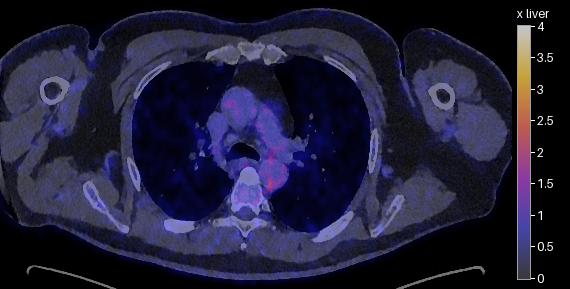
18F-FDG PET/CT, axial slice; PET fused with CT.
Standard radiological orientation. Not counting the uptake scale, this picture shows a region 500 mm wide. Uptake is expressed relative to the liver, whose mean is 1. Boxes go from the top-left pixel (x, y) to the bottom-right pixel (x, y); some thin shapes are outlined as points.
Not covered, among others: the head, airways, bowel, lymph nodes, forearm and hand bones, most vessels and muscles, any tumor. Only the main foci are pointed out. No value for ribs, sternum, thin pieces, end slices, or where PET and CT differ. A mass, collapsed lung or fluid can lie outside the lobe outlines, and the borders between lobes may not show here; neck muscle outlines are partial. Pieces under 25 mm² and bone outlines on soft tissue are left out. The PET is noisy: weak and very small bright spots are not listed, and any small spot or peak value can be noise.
Thoracic level.
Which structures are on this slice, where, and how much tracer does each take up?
Anatomy and uptake:
Left lower lobe: (272, 178) to (344, 232); mean uptake 0.3 times the liver's
Right lower lobe: (167, 178) to (232, 220); mean uptake 0.3 times the liver's
Left upper lobe: (275, 57) to (370, 208); mean uptake 0.2 times the liver's
Right upper lobe: (132, 61) to (234, 213); mean uptake 0.2 times the liver's
Aorta: (221, 86) to (255, 123) and (259, 160) to (287, 189); mean uptake 1.0 times the liver's
Pulmonary artery: (257, 107) to (291, 161)
Left deep back muscles: (249, 229) to (290, 252); mean uptake 0.4 times the liver's
Right deep back muscles: (200, 227) to (239, 248); mean uptake 0.5 times the liver's
Left humerus: (430, 81) to (455, 108); mean uptake 0.2 times the liver's
Right humerus: (40, 75) to (68, 103); mean uptake 0.2 times the liver's
Left scapula: outline (398, 195) (403, 195) (404, 199) (397, 214) (378, 236) (373, 236) (371, 230) (375, 229) (387, 216) (388, 209)
Right scapula: outline (87, 181) (94, 184) (109, 216) (125, 226) (128, 229) (126, 231) (121, 231) (108, 217) (93, 208) (83, 191); mean uptake 0.7 times the liver's
Sternum: (233, 42) to (266, 60)
Vertebra: (230, 169) to (263, 213) and (224, 217) to (264, 237); mean uptake 0.9 times the liver's
Right ribs: (135, 61) to (171, 95) and (127, 156) to (139, 188) and (163, 218) to (197, 232)
Left ribs: (321, 55) to (354, 78) and (369, 125) to (377, 171) and (263, 200) to (270, 212) and outline (352, 210) (353, 215) (347, 225) (337, 234) (322, 241) (315, 240) (320, 237) (326, 227) (331, 226) (341, 216)